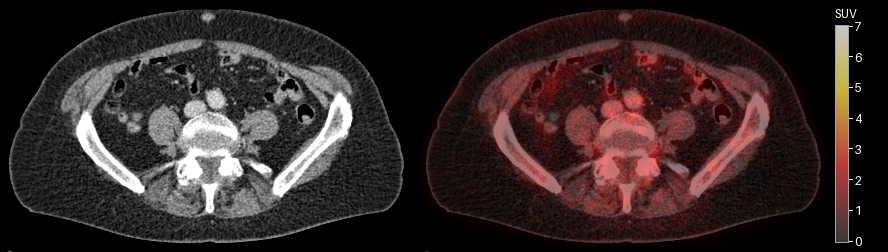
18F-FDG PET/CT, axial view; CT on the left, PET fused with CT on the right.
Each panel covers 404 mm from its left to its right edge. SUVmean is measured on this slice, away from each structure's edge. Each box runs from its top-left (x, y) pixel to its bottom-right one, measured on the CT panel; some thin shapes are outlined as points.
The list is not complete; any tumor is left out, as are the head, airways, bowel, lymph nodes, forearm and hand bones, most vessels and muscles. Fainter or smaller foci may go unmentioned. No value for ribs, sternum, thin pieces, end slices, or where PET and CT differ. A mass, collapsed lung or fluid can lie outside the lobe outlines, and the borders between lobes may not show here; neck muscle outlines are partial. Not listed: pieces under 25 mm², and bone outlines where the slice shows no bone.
Lower abdomen, at the iliac crests.
On this slice:
Aorta: (208, 92) to (224, 106)
Inferior vena cava: (185, 101) to (205, 115); SUVmean 2.1
Left deep back muscles: (219, 184) to (268, 217); SUVmean 1.0
Right deep back muscles: (148, 179) to (202, 215); SUVmean 1.1
Left gluteus medius: (300, 142) to (339, 181); SUVmean 0.6
Left psoas: (243, 112) to (276, 141); SUVmean 1.2
Right psoas: (149, 108) to (179, 147); SUVmean 1.3
Left ilium: outline (337, 90) (350, 105) (351, 120) (345, 134) (314, 158) (281, 197) (275, 195) (272, 192) (275, 178) (316, 140) (325, 126); SUVmean 1.4
Right ilium: outline (86, 108) (90, 110) (91, 123) (102, 146) (138, 178) (144, 191) (139, 194) (120, 183) (83, 149) (75, 127); SUVmean 1.2
Vertebrae (parts of two levels): (183, 112) to (236, 137) and outline (192, 148) (198, 148) (208, 154) (195, 155) (193, 158) (196, 166) (189, 167) (187, 174) (179, 177) (177, 175) (179, 167) (174, 164) (157, 169) (169, 162) (185, 158) and (212, 150) to (242, 175) and (251, 162) to (270, 174) and (220, 165) to (231, 174) and (188, 167) to (201, 178) and (203, 184) to (216, 212); SUVmean 2.0